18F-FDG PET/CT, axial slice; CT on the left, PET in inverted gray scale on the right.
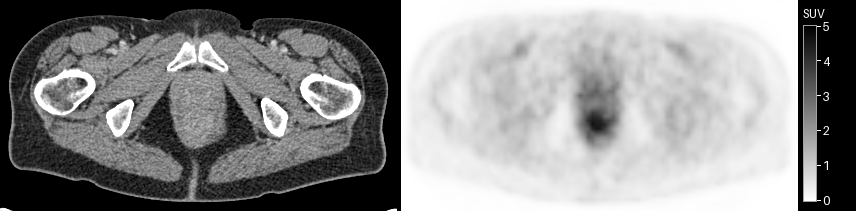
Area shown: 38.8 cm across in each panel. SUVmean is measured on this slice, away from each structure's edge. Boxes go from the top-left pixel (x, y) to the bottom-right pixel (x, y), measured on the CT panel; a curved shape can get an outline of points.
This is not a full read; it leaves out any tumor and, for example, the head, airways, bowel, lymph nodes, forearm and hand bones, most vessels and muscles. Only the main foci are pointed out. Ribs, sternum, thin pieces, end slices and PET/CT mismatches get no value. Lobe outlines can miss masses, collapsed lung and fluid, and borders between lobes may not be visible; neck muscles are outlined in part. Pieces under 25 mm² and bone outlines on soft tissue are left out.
The slice passes through the pelvis.
Left gluteus maximus (213, 127) to (348, 183): SUVmean 0.8. The right gluteus maximus is at (48, 122) to (177, 180), SUVmean 0.8. The left iliopsoas is at (290, 60) to (311, 75). The right iliopsoas is at (82, 56) to (104, 73), SUVmean 1.2. Left ischium, (261, 97) to (288, 136), SUVmean 1.3. Left pubic bone, (198, 40) to (227, 73), SUVmean 1.5. Right ischium, (107, 99) to (132, 135), SUVmean 1.3. Right pubic bone, (167, 42) to (195, 72), SUVmean 1.5. Left femur (300, 73) to (360, 119): SUVmean 0.6. Right femur, (35, 69) to (94, 114), SUVmean 0.6.